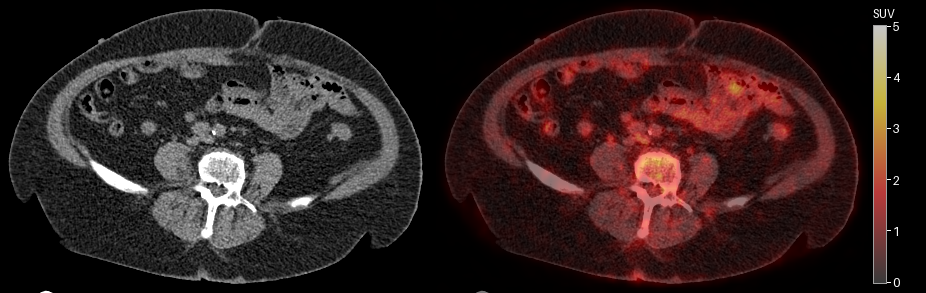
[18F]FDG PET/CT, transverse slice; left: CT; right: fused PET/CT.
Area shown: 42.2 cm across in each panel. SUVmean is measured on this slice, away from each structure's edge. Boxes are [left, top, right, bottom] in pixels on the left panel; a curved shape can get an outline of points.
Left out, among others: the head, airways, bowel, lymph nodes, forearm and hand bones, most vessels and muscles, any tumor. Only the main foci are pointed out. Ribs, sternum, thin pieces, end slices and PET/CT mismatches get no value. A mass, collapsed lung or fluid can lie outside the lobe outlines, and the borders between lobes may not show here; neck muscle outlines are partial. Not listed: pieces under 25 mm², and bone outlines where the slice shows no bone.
Lower abdomen, at the iliac crests.
[{"structure": "left common iliac artery", "location": "[212, 123, 225, 136]"}, {"structure": "right common iliac artery", "location": "[191, 122, 210, 135]"}, {"structure": "left common iliac vein", "location": "[203, 136, 210, 141]"}, {"structure": "right common iliac vein", "location": "[186, 136, 201, 145]"}, {"structure": "left deep back muscles", "location": "[216, 208, 262, 247]", "uptake": "SUVmean about 1.0"}, {"structure": "right deep back muscles", "location": "[152, 196, 204, 238]", "uptake": "SUVmean about 0.8"}, {"structure": "left psoas", "location": "[252, 154, 279, 195]", "uptake": "SUVmean about 1.0"}, {"structure": "right psoas", "location": "[157, 142, 188, 179]", "uptake": "SUVmean about 0.9"}, {"structure": "left ilium", "location": "[288, 196, 313, 207]"}, {"structure": "right ilium", "location": "outline 89,159 147,191 137,193 108,184 92,168", "uptake": "SUVmean about 0.6"}, {"structure": "vertebra", "location": "outline 211,152 225,152 241,160 244,181 239,195 255,210 242,202 235,205 220,202 211,220 210,235 205,238 202,231 208,219 209,205 202,192 194,186 208,189 216,199 229,190 225,185 206,181 200,176 200,160", "uptake": "SUVmean about 2.1"}]